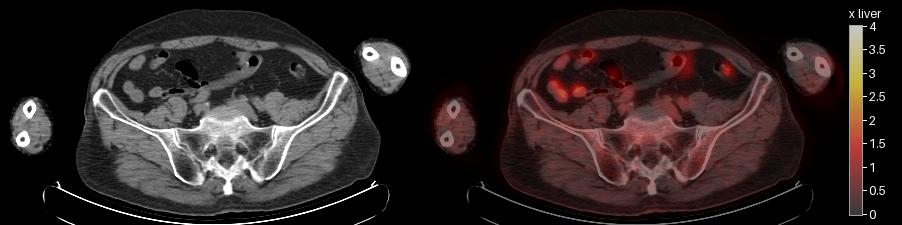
[18F]FDG PET/CT, transverse slice; CT on the left, PET fused with CT on the right.
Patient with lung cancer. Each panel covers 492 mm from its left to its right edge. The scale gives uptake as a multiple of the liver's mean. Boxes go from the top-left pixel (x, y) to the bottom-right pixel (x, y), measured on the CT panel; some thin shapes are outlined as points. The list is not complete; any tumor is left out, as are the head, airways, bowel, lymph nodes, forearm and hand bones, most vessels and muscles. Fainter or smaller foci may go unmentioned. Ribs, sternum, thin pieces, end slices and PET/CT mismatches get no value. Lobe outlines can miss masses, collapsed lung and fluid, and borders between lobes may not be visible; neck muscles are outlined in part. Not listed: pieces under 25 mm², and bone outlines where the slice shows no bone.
Pelvis.
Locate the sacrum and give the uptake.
At (175, 116) to (273, 194); mean uptake 0.6 times the liver's.
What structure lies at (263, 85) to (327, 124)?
Left iliopsoas, mean uptake 0.3 times the liver's.
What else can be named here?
Right ilium: outline (100, 89) (106, 90) (119, 110) (133, 121) (157, 130) (174, 129) (177, 144) (199, 173) (193, 179) (200, 183) (190, 184) (175, 175) (168, 153) (157, 137) (111, 117) (96, 106) (93, 98); mean uptake 0.5 times the liver's
Left gluteus maximus: (265, 144) to (338, 196); mean uptake 0.3 times the liver's
Left gluteus medius: outline (346, 94) (351, 94) (355, 103) (355, 113) (349, 127) (341, 135) (325, 139) (288, 161) (287, 154) (296, 138) (330, 117); mean uptake 0.4 times the liver's
Right deep back muscles: (201, 176) to (222, 194); mean uptake 0.3 times the liver's
Right iliac vein: (194, 103) to (202, 113)
Right gluteus medius: (98, 113) to (165, 163); mean uptake 0.4 times the liver's
Right iliac artery: (195, 90) to (208, 102)
Right iliopsoas: (120, 97) to (186, 127); mean uptake 0.5 times the liver's
Left ilium: outline (336, 72) (347, 79) (332, 108) (291, 139) (280, 168) (273, 176) (255, 180) (253, 171) (258, 170) (264, 153) (272, 145) (275, 128) (296, 126) (317, 112) (327, 96); mean uptake 0.6 times the liver's
Left iliac artery: (251, 98) to (263, 110)
Right gluteus maximus: (115, 154) to (191, 201); mean uptake 0.3 times the liver's
Left deep back muscles: (235, 177) to (254, 193); mean uptake 0.2 times the liver's
Left iliac vein: (230, 98) to (256, 119)